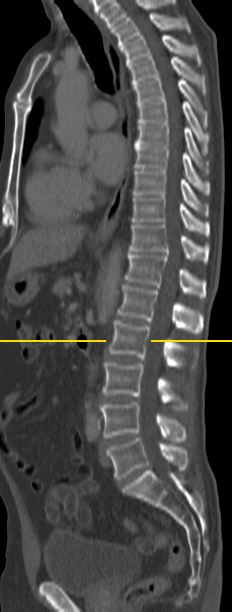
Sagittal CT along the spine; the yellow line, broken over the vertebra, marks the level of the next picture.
The line runs through the body of L2.
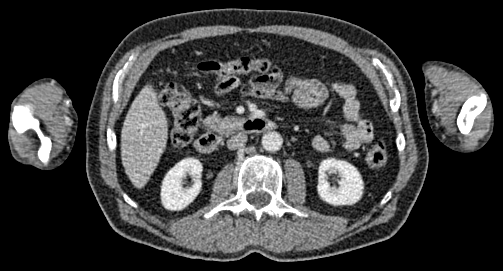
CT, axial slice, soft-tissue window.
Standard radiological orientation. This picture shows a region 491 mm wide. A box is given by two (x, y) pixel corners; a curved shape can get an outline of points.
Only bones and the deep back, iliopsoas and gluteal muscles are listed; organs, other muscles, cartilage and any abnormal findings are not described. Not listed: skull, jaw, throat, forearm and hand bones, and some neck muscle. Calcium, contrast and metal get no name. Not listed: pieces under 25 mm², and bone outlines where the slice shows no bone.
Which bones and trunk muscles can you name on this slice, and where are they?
L2: outline (255, 155) (276, 161) (280, 169) (280, 199) (307, 216) (293, 211) (284, 211) (280, 216) (269, 208) (257, 217) (255, 209) (259, 211) (272, 201) (272, 195) (263, 188) (245, 194) (245, 201) (253, 206) (251, 210) (247, 207) (239, 211) (223, 208) (211, 216) (204, 216) (238, 193) (241, 165) (246, 158). The left rib 9 is at (391, 92)-(399, 110). Left rib 10: (397, 134)-(404, 148). Left rib 11: (381, 191)-(390, 202). The right rib 9 is at (114, 80)-(116, 100). The right rib 10 is at (107, 129)-(114, 148). The right rib 11 is at (123, 194)-(136, 205). Left humerus at (457, 93)-(485, 133). Right humerus at (13, 106)-(51, 162). Left paraspinal muscles at (261, 217)-(337, 250). The right paraspinal muscles are at (175, 214)-(251, 250). The left psoas muscle is at (284, 160)-(303, 202). Right psoas muscle: (212, 165)-(231, 199).